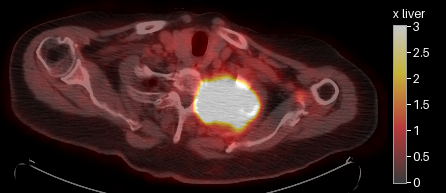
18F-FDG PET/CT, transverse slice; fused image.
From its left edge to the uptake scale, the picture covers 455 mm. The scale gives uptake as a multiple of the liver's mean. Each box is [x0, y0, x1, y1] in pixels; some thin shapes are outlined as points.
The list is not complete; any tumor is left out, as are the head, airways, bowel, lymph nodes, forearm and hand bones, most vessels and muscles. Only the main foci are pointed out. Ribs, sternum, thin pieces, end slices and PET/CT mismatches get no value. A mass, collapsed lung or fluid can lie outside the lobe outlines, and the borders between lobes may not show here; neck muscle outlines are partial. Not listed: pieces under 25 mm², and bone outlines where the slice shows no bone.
Lower neck and top of the chest.
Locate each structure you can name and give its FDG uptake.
| Structure | Location | Uptake |
|---|---|---|
| left thyroid lobe | [204, 34, 221, 64] | - |
| right thyroid lobe | [175, 28, 194, 57] | mean uptake 0.7 times the liver's |
| left deep back muscles | [185, 115, 205, 138] | mean uptake 0.6 times the liver's |
| right deep back muscles | [154, 107, 176, 132] | mean uptake 0.4 times the liver's |
| left clavicle | [218, 29, 247, 47] | - |
| right clavicle | [136, 22, 163, 33] | - |
| left humerus | [311, 78, 337, 104] | mean uptake 0.3 times the liver's |
| right humerus | [36, 38, 76, 76] | mean uptake 0.2 times the liver's |
| left scapula | outline 301,109 305,113 292,125 283,123 269,138 248,145 246,149 233,147 227,151 233,143 256,141 268,136 288,112 | - |
| right scapula | outline 77,59 89,73 95,97 111,109 137,121 134,128 96,104 82,85 69,84 62,79 | mean uptake 0.6 times the liver's |
| vertebrae (parts of three levels) | [180, 69, 197, 74] and [173, 74, 202, 93] and outline 171,92 177,94 184,109 195,99 198,109 198,112 185,117 179,138 175,142 173,139 179,123 178,109 174,105 156,106 | mean uptake 0.7 times the liver's |
| right ribs | [135, 67, 174, 79] and [128, 88, 171, 102] | - |
| left ribs | [236, 77, 249, 89] and [245, 105, 259, 115] | - |
Increased uptake in the lower neck, left of the midline, next to the left deep back muscles and the spine covers [193, 74, 260, 132] (peak above 3 times the liver's mean, the top of the scale).